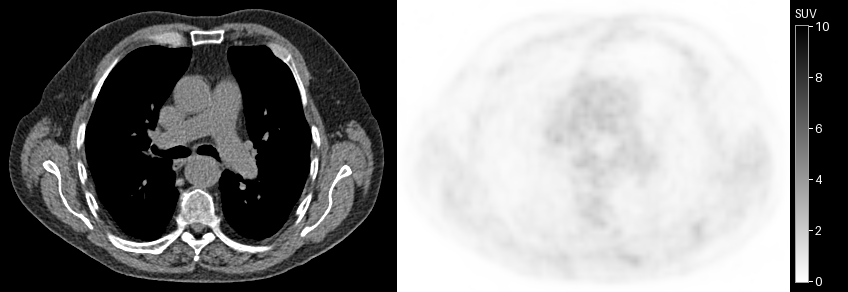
FDG PET/CT, axial view; CT on the left, PET in inverted gray scale on the right.
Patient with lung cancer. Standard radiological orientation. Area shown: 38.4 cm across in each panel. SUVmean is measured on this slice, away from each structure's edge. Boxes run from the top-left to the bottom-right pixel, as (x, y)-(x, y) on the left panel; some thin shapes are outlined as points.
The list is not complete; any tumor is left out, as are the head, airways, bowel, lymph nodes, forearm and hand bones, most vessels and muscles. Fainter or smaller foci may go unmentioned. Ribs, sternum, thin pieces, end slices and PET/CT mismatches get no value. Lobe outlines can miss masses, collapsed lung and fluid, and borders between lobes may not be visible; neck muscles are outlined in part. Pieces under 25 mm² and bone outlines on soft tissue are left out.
Chest.
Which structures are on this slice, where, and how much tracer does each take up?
[{"structure": "left lower lobe", "location": "(220, 170)-(276, 239)", "uptake": "SUVmean about 0.6"}, {"structure": "right lower lobe", "location": "outline (173, 173) (173, 186) (178, 196) (164, 229) (153, 239) (125, 236) (117, 226) (135, 220) (154, 198) (167, 192)", "uptake": "SUVmean about 0.7"}, {"structure": "left upper lobe", "location": "(228, 47)-(310, 231)", "uptake": "SUVmean about 0.4"}, {"structure": "right upper lobe", "location": "(85, 46)-(190, 225)", "uptake": "SUVmean about 0.4"}, {"structure": "aorta", "location": "(174, 75)-(210, 111) and (185, 156)-(221, 186)", "uptake": "SUVmean about 1.6"}, {"structure": "pulmonary artery", "location": "outline (220, 80) (235, 81) (241, 92) (233, 128) (245, 151) (255, 161) (256, 174) (250, 179) (228, 165) (210, 134) (172, 145) (159, 142) (166, 130) (206, 108)", "uptake": "SUVmean about 1.6"}, {"structure": "left deep back muscles", "location": "(203, 243)-(239, 265)", "uptake": "SUVmean about 1.4"}, {"structure": "right deep back muscles", "location": "(160, 243)-(192, 263)", "uptake": "SUVmean about 1.0"}, {"structure": "left scapula", "location": "outline (345, 165) (349, 167) (350, 173) (339, 179) (334, 185) (328, 212) (315, 227) (301, 235) (302, 231) (315, 224) (327, 209) (332, 183) (340, 169)"}, {"structure": "right scapula", "location": "outline (45, 161) (51, 161) (57, 167) (60, 174) (61, 192) (67, 204) (73, 211) (85, 217) (91, 228) (67, 208) (59, 192) (58, 179) (44, 167)"}, {"structure": "sternum", "location": "(190, 30)-(223, 44)"}, {"structure": "vertebrae (parts of two levels)", "location": "(180, 190)-(215, 225) and (183, 232)-(192, 239) and (203, 233)-(213, 239) and (182, 237)-(213, 252)", "uptake": "SUVmean about 1.5"}, {"structure": "right ribs", "location": "(91, 61)-(116, 99) and (77, 124)-(84, 148) and (78, 162)-(85, 183) and (86, 190)-(96, 217) and outline (178, 220) (182, 231) (156, 253) (120, 248) (108, 235) (133, 243) (149, 243) (175, 231)"}, {"structure": "left ribs", "location": "(283, 56)-(306, 103) and (312, 127)-(319, 146) and (311, 158)-(317, 180) and (296, 195)-(310, 223) and outline (218, 220) (219, 230) (232, 241) (251, 247) (270, 247) (260, 251) (238, 250) (232, 247) (214, 232) (213, 228)"}]